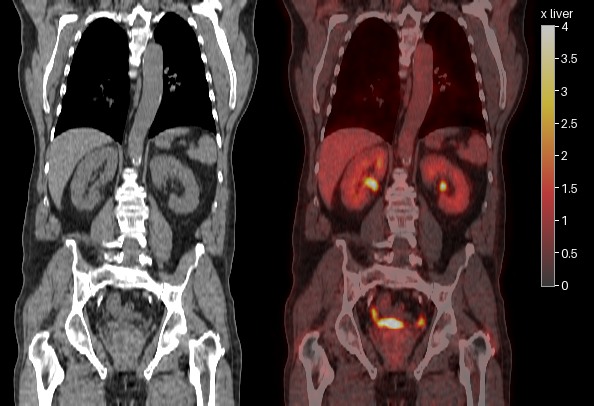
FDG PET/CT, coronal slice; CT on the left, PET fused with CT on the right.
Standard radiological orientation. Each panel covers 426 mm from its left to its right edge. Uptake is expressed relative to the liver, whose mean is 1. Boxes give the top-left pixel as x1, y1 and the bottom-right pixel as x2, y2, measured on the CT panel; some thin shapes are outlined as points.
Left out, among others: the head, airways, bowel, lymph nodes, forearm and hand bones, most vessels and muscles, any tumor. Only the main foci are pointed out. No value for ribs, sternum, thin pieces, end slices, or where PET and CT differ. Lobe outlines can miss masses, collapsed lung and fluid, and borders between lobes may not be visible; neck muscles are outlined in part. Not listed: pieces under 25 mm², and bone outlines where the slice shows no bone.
The plane lies in the back part of the trunk.
[{"structure": "left kidney", "location": "x1=150 y1=156 x2=198 y2=211", "uptake": "about 1.2 x liver"}, {"structure": "right kidney", "location": "x1=71 y1=147 x2=117 y2=211", "uptake": "about 1.3 x liver"}, {"structure": "liver", "location": "x1=48 y1=128 x2=110 y2=208", "uptake": "here 1.0 times the whole liver's mean"}, {"structure": "lower lobe of the left lung", "location": "x1=149 y1=16 x2=214 y2=136", "uptake": "about 0.3 x liver"}, {"structure": "lower lobe of the right lung", "location": "x1=55 y1=59 x2=129 y2=143", "uptake": "about 0.4 x liver"}, {"structure": "upper lobe of the left lung", "location": "x1=166 y1=12 x2=201 y2=61"}, {"structure": "upper lobe of the right lung", "location": "x1=69 y1=19 x2=128 y2=74", "uptake": "about 0.3 x liver"}, {"structure": "spleen", "location": "x1=187 y1=134 x2=216 y2=165 and outline 170,128 187,128 187,130 186,133 166,133 165,136 162,137 162,140 167,141 168,146 166,146 165,149 164,146 156,146 155,141 157,137 159,137 163,131 169,131", "uptake": "about 0.7 x liver"}, {"structure": "stomach with its contents", "location": "x1=163 y1=134 x2=172 y2=143"}, {"structure": "aorta", "location": "x1=128 y1=41 x2=162 y2=168", "uptake": "about 0.6 x liver"}, {"structure": "left paraspinal muscles", "location": "x1=141 y1=0 x2=158 y2=11", "uptake": "about 0.6 x liver"}, {"structure": "right paraspinal muscles", "location": "x1=115 y1=0 x2=133 y2=15", "uptake": "about 0.5 x liver"}, {"structure": "left gluteus medius", "location": "x1=193 y1=256 x2=222 y2=327", "uptake": "about 0.3 x liver"}, {"structure": "right gluteus medius", "location": "x1=27 y1=247 x2=69 y2=336", "uptake": "about 0.4 x liver"}, {"structure": "left gluteus minimus", "location": "x1=182 y1=290 x2=201 y2=330", "uptake": "about 0.3 x liver"}, {"structure": "right gluteus minimus", "location": "outline 67,294 70,294 70,305 63,319 63,324 59,330 51,330 60,312 64,311"}, {"structure": "left psoas muscle", "location": "x1=148 y1=197 x2=170 y2=258", "uptake": "about 0.3 x liver"}, {"structure": "left iliacus muscle", "location": "x1=169 y1=262 x2=187 y2=283"}, {"structure": "right psoas muscle", "location": "x1=92 y1=200 x2=113 y2=243", "uptake": "about 0.3 x liver"}, {"structure": "left iliac bone, acetabulum and ischium", "location": "outline 197,244 202,244 204,252 198,259 196,268 193,268 190,272 187,283 184,289 181,290 180,297 186,330 179,337 174,349 160,356 147,380 144,377 145,365 148,365 155,358 158,340 168,314 166,303 161,299 160,290 164,284 176,287 177,284 183,283 190,265 195,261", "uptake": "about 0.4 x liver"}, {"structure": "right iliac bone, acetabulum and ischium", "location": "outline 66,240 74,240 77,271 85,272 88,275 91,293 83,303 81,314 88,331 92,352 99,364 106,369 105,377 100,377 95,365 92,364 85,352 79,352 78,349 75,349 73,344 70,343 65,330 68,315 73,308 74,293 73,253 67,246", "uptake": "about 0.4 x liver"}, {"structure": "sacrum", "location": "x1=89 y1=265 x2=159 y2=293", "uptake": "about 0.5 x liver"}, {"structure": "left femur", "location": "x1=188 y1=331 x2=222 y2=405 and x1=180 y1=334 x2=185 y2=339", "uptake": "about 0.3 x liver"}, {"structure": "right femur", "location": "x1=29 y1=331 x2=63 y2=405", "uptake": "about 0.3 x liver"}, {"structure": "left humerus", "location": "x1=218 y1=0 x2=222 y2=2"}, {"structure": "left scapula", "location": "outline 204,0 217,0 220,6 219,11 218,8 215,9 217,24 222,28 236,78 235,102 232,108 229,105 231,90 229,69 219,46 213,22 206,15 197,15 197,12 193,11 193,6 198,6", "uptake": "about 0.4 x liver"}, {"structure": "right scapula", "location": "outline 62,12 72,12 72,15 76,16 76,18 75,21 68,21 58,34 58,43 52,68 50,69 50,74 47,75 45,93 48,111 45,111 43,105 45,69 56,46 59,19", "uptake": "about 0.4 x liver"}, {"structure": "vertebrae (parts of 10 levels)", "location": "x1=132 y1=3 x2=146 y2=15 and x1=119 y1=12 x2=133 y2=24 and outline 147,12 151,12 150,18 148,19 148,33 146,30 132,30 132,28 145,27 146,22 144,16 147,15 and x1=130 y1=31 x2=148 y2=49 and x1=130 y1=47 x2=142 y2=61 and x1=133 y1=62 x2=138 y2=65 and x1=118 y1=175 x2=142 y2=193 and x1=117 y1=194 x2=146 y2=208 and x1=117 y1=212 x2=146 y2=230 and x1=104 y1=234 x2=124 y2=246 and x1=131 y1=234 x2=146 y2=246 and x1=105 y1=253 x2=122 y2=261 and x1=139 y1=253 x2=151 y2=264", "uptake": "about 0.5 x liver"}, {"structure": "right ribs", "location": "x1=86 y1=12 x2=119 y2=24 and x1=75 y1=31 x2=80 y2=40 and x1=69 y1=47 x2=72 y2=55 and x1=64 y1=66 x2=68 y2=74 and x1=61 y1=84 x2=65 y2=96 and x1=56 y1=106 x2=60 y2=115 and x1=51 y1=128 x2=53 y2=140 and x1=45 y1=162 x2=47 y2=174 and x1=44 y1=197 x2=47 y2=202"}, {"structure": "left ribs", "location": "x1=153 y1=16 x2=161 y2=21 and x1=189 y1=19 x2=195 y2=27 and x1=199 y1=37 x2=202 y2=43 and x1=202 y1=53 x2=206 y2=61 and x1=206 y1=72 x2=211 y2=83 and x1=210 y1=91 x2=214 y2=102 and x1=213 y1=109 x2=217 y2=121 and x1=217 y1=134 x2=220 y2=146 and x1=218 y1=172 x2=222 y2=180"}]
Increased uptake in or close to the left kidney lies at x1=169 y1=181 x2=176 y2=190; peak above the display maximum of 4 x liver. Increased uptake in or close to the right kidney lies at x1=94 y1=178 x2=107 y2=190 and x1=108 y1=162 x2=109 y2=165; highest among them: peak above the display maximum of 4 x liver.
There is also increased uptake at x1=148 y1=319 x2=154 y2=324 (up to 3.0 x liver), outside the named organs. Uptake is also increased at x1=101 y1=309 x2=132 y2=327 (peak above the display maximum of 4 x liver).